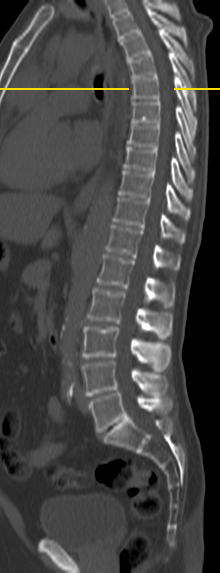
Sagittal CT along the spine; the yellow line, broken over the vertebra, marks the level of the next picture.
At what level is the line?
The line runs through the body of T6.
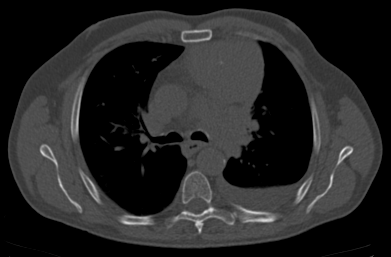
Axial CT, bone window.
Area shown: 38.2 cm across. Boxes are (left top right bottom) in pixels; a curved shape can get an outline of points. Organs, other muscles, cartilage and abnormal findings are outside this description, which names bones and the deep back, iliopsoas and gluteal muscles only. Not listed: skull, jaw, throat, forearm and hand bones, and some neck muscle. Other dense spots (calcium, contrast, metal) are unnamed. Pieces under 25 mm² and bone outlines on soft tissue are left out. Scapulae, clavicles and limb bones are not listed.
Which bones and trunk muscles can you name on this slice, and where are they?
[{"structure": "part of T5", "location": "(195 222 203 232)"}, {"structure": "T6 vertebra", "location": "(183 172 211 203) and (166 207 234 226)"}, {"structure": "left 4th rib", "location": "(312 101 320 152)"}, {"structure": "left 5th rib", "location": "(295 176 311 203)"}, {"structure": "left 6th rib", "location": "(233 207 275 221)"}, {"structure": "right 4th rib", "location": "outline 82,78 80,104 78,105 77,137 73,140 72,129 70,128 72,126 73,102"}, {"structure": "right 5th rib", "location": "(79 170 100 203)"}, {"structure": "right 6th rib", "location": "(118 215 154 225)"}, {"structure": "sternum", "location": "(181 28 212 42)"}, {"structure": "left deep back muscles", "location": "(206 219 238 239)"}, {"structure": "right deep back muscles", "location": "(164 219 192 239)"}]